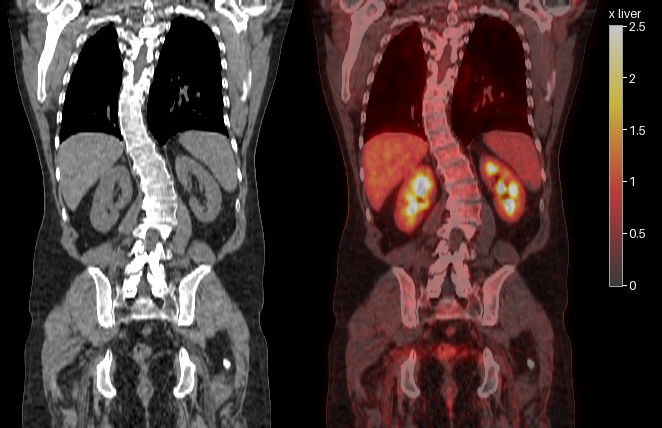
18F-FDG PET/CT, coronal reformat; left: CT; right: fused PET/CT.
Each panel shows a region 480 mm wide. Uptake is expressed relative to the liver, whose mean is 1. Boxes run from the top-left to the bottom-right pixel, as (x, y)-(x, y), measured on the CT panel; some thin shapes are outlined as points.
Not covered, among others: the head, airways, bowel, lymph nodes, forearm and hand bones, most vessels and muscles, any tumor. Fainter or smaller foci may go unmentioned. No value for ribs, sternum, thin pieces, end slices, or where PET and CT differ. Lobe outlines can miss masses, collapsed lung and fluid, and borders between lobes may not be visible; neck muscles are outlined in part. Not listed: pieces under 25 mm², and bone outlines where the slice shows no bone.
The plane lies in the back part of the trunk.
| Structure | Location | Uptake |
|---|---|---|
| left kidney | (176, 156)-(221, 221) | mean uptake 1.3 times the liver's |
| right kidney | (90, 166)-(131, 230) | mean uptake 1.4 times the liver's |
| liver | (59, 134)-(122, 208) | mean uptake on this slice 1.0 times the whole liver's mean |
| left lower lobe | (148, 47)-(227, 143) | mean uptake 0.3 times the liver's |
| right lower lobe | (60, 56)-(121, 140) | mean uptake 0.3 times the liver's |
| left upper lobe | (165, 16)-(221, 83) | mean uptake 0.2 times the liver's |
| right upper lobe | (80, 25)-(118, 58) | mean uptake 0.3 times the liver's |
| spleen | (179, 131)-(235, 190) | mean uptake 0.7 times the liver's |
| left deep back muscles | (153, 0)-(169, 21) | - |
| right deep back muscles | (125, 0)-(143, 33) | mean uptake 0.4 times the liver's |
| left gluteus maximus | (230, 325)-(247, 386) and (224, 412)-(227, 415) | mean uptake 0.2 times the liver's |
| right gluteus maximus | (44, 309)-(74, 399) and (63, 409)-(74, 427) | mean uptake 0.3 times the liver's |
| left gluteus medius | (196, 275)-(239, 340) | mean uptake 0.2 times the liver's |
| right gluteus medius | (65, 272)-(96, 330) | mean uptake 0.3 times the liver's |
| left psoas | (173, 203)-(190, 252) | mean uptake 0.2 times the liver's |
| right psoas | (121, 197)-(139, 230) | mean uptake 0.4 times the liver's |
| left ilium | (178, 266)-(210, 324) | mean uptake 0.5 times the liver's |
| left hip bone | (173, 347)-(194, 399) | mean uptake 0.2 times the liver's |
| right ilium | (89, 266)-(112, 327) | mean uptake 0.5 times the liver's |
| right hip bone | (97, 350)-(115, 399) | mean uptake 0.2 times the liver's |
| sacrum | (112, 284)-(178, 324) | mean uptake 0.4 times the liver's |
| left femur | (225, 362)-(228, 368) | - |
| left humerus | (238, 0)-(265, 15) | mean uptake 0.1 times the liver's |
| right humerus | (36, 0)-(59, 15) | mean uptake 0.3 times the liver's |
| left scapula | (215, 0)-(248, 33) and (242, 72)-(250, 99) | mean uptake 0.3 times the liver's |
| right scapula | outline (60, 0) (77, 0) (79, 11) (68, 24) (63, 25) (58, 34) (52, 58) (44, 75) (45, 96) (44, 99) (39, 99) (38, 66) (45, 49) (48, 27) (47, 16) (48, 12) (52, 12) (59, 5) | mean uptake 0.3 times the liver's |
| vertebrae (parts of 17 levels) | (144, 0)-(152, 11) and (165, 6)-(172, 15) and (143, 12)-(153, 24) and (127, 19)-(131, 24) and (139, 22)-(164, 36) and (124, 31)-(142, 49) and (146, 37)-(158, 49) and (127, 50)-(137, 58) and (146, 50)-(152, 61) and (127, 66)-(133, 83) and (138, 69)-(146, 83) and (121, 81)-(142, 99) and (119, 100)-(140, 115) and (119, 116)-(143, 133) and (124, 128)-(150, 149) and (130, 144)-(160, 168) and (137, 162)-(169, 183) and (143, 181)-(175, 202) and (143, 203)-(176, 224) and (133, 225)-(148, 236) and (154, 225)-(170, 240) and (131, 241)-(171, 274) and (140, 247)-(142, 252) and (125, 266)-(129, 274) and (147, 266)-(164, 286) and (127, 272)-(141, 286) | mean uptake 0.7 times the liver's |
| right ribs | (87, 16)-(120, 27) and (117, 28)-(124, 36) and (77, 34)-(85, 46) and (119, 44)-(126, 52) and (70, 53)-(77, 65) and (124, 56)-(129, 71) and (64, 72)-(69, 83) and (59, 94)-(64, 102) and (57, 112)-(60, 124) and (55, 137)-(58, 149) and (56, 169)-(58, 180) and (62, 209)-(65, 221) | - |
| left ribs | (176, 6)-(203, 18) and (165, 25)-(169, 30) and (212, 25)-(219, 33) and (160, 37)-(164, 43) and (219, 44)-(224, 52) and (155, 50)-(159, 58) and (222, 59)-(226, 68) and (149, 62)-(153, 77) and (222, 78)-(227, 86) and (144, 78)-(149, 93) and (224, 97)-(229, 105) and (224, 116)-(229, 127) and (232, 141)-(236, 152) and (238, 169)-(240, 180) and (236, 200)-(239, 211) | - |
Increased uptake in or close to the left kidney lies at (192, 181)-(201, 193), (200, 200)-(210, 211) and (203, 184)-(212, 196); highest among them: peak above 2.5 times the liver's mean, the top of the scale. Increased uptake in or close to the right kidney lies at (102, 194)-(115, 215) and (109, 175)-(125, 196); highest among them: peak above 2.5 times the liver's mean, the top of the scale.